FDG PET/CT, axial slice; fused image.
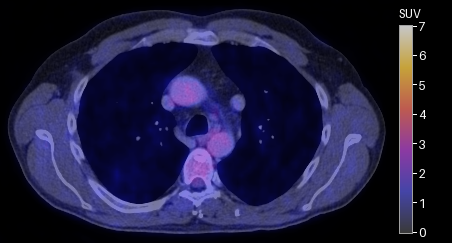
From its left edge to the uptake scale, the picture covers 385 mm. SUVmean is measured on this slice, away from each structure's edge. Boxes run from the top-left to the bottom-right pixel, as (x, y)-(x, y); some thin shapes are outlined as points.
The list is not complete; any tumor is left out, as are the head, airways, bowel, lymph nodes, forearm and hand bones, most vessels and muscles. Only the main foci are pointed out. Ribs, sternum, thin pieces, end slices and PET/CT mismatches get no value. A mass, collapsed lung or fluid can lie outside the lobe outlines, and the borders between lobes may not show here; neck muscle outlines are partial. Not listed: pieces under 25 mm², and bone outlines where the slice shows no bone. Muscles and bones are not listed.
Chest.
Left lower lobe (218, 157)-(293, 204): SUVmean 0.6. Right lower lobe: outline (174, 178) (167, 188) (164, 188) (156, 198) (150, 201) (131, 202) (120, 198) (123, 195) (142, 194) (165, 185). The left upper lobe is at (214, 45)-(320, 181), SUVmean 0.5. The right upper lobe is at (78, 43)-(194, 196), SUVmean 0.6. Aorta, (171, 75)-(205, 105) and (208, 131)-(234, 156), SUVmean 2.1.